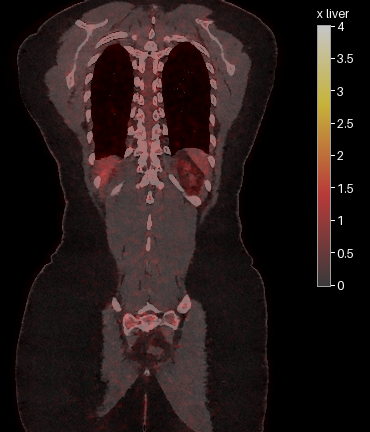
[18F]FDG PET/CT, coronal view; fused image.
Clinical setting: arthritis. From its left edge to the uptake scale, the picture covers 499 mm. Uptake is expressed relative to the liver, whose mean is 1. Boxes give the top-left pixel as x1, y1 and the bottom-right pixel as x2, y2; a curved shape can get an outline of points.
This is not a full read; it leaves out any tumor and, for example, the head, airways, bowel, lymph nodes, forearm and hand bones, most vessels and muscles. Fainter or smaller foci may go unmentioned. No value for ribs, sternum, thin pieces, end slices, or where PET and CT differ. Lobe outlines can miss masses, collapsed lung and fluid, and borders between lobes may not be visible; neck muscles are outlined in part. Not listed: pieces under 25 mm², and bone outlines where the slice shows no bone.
The plane lies in the back part of the trunk.
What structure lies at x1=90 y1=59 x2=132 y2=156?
Lower lobe of the right lung, about 0.2 x liver.
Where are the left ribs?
Outline 173,36 182,36 188,40 195,41 197,44 203,46 207,52 207,55 196,46 191,44 189,41 175,40 172,39 and x1=163 y1=47 x2=170 y2=54 and x1=205 y1=62 x2=212 y2=71 and x1=158 y1=62 x2=162 y2=70 and x1=156 y1=77 x2=160 y2=88 and x1=209 y1=79 x2=215 y2=88 and x1=157 y1=92 x2=162 y2=101 and x1=210 y1=94 x2=215 y2=105 and x1=158 y1=107 x2=164 y2=116 and x1=209 y1=114 x2=213 y2=124 and x1=161 y1=125 x2=167 y2=134 and x1=209 y1=135 x2=213 y2=145 and x1=163 y1=146 x2=170 y2=154 and x1=208 y1=155 x2=213 y2=165 and outline 169,175 174,177 186,195 198,197 199,203 191,203 186,199 183,192 169,179 and x1=204 y1=180 x2=209 y2=190.
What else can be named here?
Right gluteus maximus: x1=103 y1=311 x2=134 y2=394; about 0.2 x liver
Right scapula: outline 77,19 79,19 85,22 98,22 99,21 103,21 104,20 106,20 104,21 104,23 103,24 99,24 98,25 96,25 94,26 92,29 90,30 90,33 87,36 87,38 84,41 84,43 83,43 79,47 78,50 76,51 75,66 73,70 73,73 72,74 73,76 73,81 72,82 72,84 69,87 69,88 69,87 67,85 67,82 66,81 66,75 68,73 68,72 72,69 72,67 74,63 74,57 76,54 77,47 79,46 79,44 81,43 81,41 85,38 85,36 86,35 86,30 84,28 83,28 82,26 76,23 76,20
Sacrum and coccyx: x1=121 y1=302 x2=160 y2=334 and x1=163 y1=310 x2=179 y2=327 and x1=145 y1=370 x2=148 y2=374; about 0.7 x liver
Upper lobe of the right lung: x1=94 y1=42 x2=128 y2=65; about 0.3 x liver
Right iliac bone: x1=112 y1=296 x2=120 y2=310
Left iliac bone: x1=177 y1=293 x2=191 y2=312; about 0.6 x liver
Right paraspinal muscles: x1=107 y1=162 x2=146 y2=314 and x1=130 y1=15 x2=149 y2=48; about 0.2 x liver
Left kidney: x1=187 y1=174 x2=195 y2=183 and x1=185 y1=165 x2=189 y2=170
Right ribs: outline 122,31 125,32 126,35 122,38 120,36 115,36 114,38 105,40 103,43 96,45 103,37 and x1=122 y1=45 x2=133 y2=54 and x1=89 y1=54 x2=98 y2=65 and x1=132 y1=61 x2=137 y2=69 and x1=85 y1=74 x2=92 y2=83 and x1=134 y1=76 x2=139 y2=86 and x1=84 y1=90 x2=90 y2=101 and x1=133 y1=92 x2=137 y2=101 and x1=130 y1=107 x2=135 y2=116 and x1=86 y1=110 x2=90 y2=120 and x1=127 y1=126 x2=133 y2=134 and x1=87 y1=131 x2=92 y2=143 and x1=124 y1=147 x2=132 y2=158 and x1=89 y1=154 x2=95 y2=164 and x1=94 y1=176 x2=99 y2=186 and x1=112 y1=184 x2=121 y2=194
Left scapula: outline 197,19 209,19 210,21 207,28 220,41 223,47 224,58 234,65 233,73 229,73 227,69 226,62 222,58 220,45
Liver: x1=98 y1=156 x2=117 y2=181
Left gluteus maximus: x1=158 y1=308 x2=205 y2=427; about 0.2 x liver
Vertebrae (parts of 15 levels): x1=152 y1=4 x2=156 y2=8 and x1=152 y1=16 x2=154 y2=21 and x1=149 y1=29 x2=153 y2=35 and x1=132 y1=34 x2=135 y2=39 and x1=163 y1=35 x2=168 y2=43 and x1=143 y1=40 x2=157 y2=49 and x1=133 y1=49 x2=146 y2=60 and x1=151 y1=50 x2=162 y2=58 and x1=138 y1=60 x2=143 y2=71 and x1=152 y1=60 x2=156 y2=71 and x1=140 y1=81 x2=143 y2=88 and x1=152 y1=81 x2=156 y2=91 and x1=138 y1=96 x2=143 y2=103 and x1=152 y1=96 x2=156 y2=103 and x1=135 y1=109 x2=143 y2=120 and x1=152 y1=110 x2=158 y2=118 and x1=135 y1=122 x2=144 y2=140 and x1=152 y1=124 x2=159 y2=136 and x1=151 y1=140 x2=160 y2=158 and x1=133 y1=141 x2=145 y2=163 and x1=135 y1=159 x2=162 y2=185 and x1=159 y1=180 x2=163 y2=188 and x1=135 y1=182 x2=139 y2=186 and x1=146 y1=191 x2=153 y2=201 and x1=147 y1=214 x2=151 y2=227 and x1=146 y1=236 x2=148 y2=249; about 0.6 x liver
Spleen: x1=187 y1=147 x2=209 y2=174; about 0.7 x liver
Lower lobe of the left lung: x1=161 y1=40 x2=210 y2=151; about 0.2 x liver
Left paraspinal muscles: x1=151 y1=174 x2=192 y2=310 and x1=154 y1=15 x2=172 y2=46; about 0.2 x liver